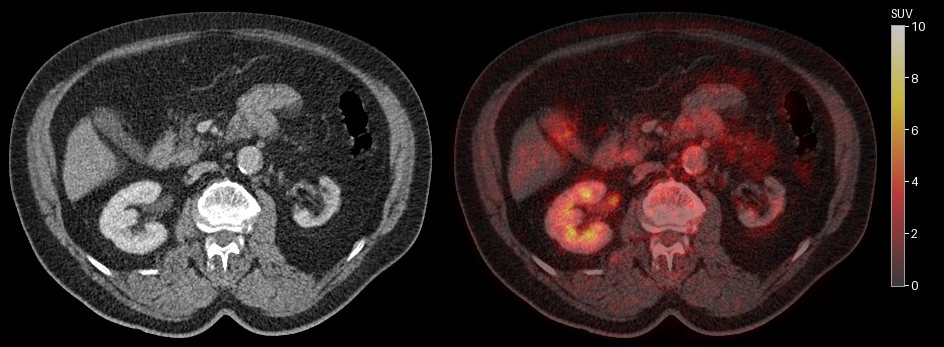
FDG PET/CT, axial slice; left: CT; right: fused PET/CT.
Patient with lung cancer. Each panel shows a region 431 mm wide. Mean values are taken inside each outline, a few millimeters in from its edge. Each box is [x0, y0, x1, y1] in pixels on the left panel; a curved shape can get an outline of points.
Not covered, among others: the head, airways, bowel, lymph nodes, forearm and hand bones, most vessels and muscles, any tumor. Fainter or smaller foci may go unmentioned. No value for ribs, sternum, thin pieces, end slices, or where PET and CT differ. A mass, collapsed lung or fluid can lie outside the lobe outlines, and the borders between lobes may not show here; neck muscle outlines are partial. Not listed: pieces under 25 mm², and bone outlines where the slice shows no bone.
Abdominal level.
The gallbladder is at outline 98,108 111,113 121,130 137,145 137,153 130,153 96,126 93,119. The left kidney is at [293, 176, 340, 227], mean SUV 1.6. Right kidney, [99, 180, 166, 253], mean SUV 3.9. Liver: [62, 119, 115, 199]. Pancreas, [173, 122, 206, 164], mean SUV 2.1. Stomach with its contents: [247, 59, 254, 65]. Aorta, [236, 147, 262, 172], mean SUV 2.6. IVC at [189, 162, 211, 176]. Left paraspinal muscles, [230, 254, 309, 312], mean SUV 0.8. The right paraspinal muscles are at [133, 262, 218, 313], mean SUV 0.9. Left psoas muscle [256, 191, 274, 241]: mean SUV 1.0. Right psoas muscle, [175, 202, 192, 239], mean SUV 1.3. Vertebrae (parts of two levels), [198, 180, 258, 224] and [199, 225, 218, 232] and [239, 236, 243, 244] and [209, 243, 237, 269], mean SUV 2.9. Right ribs at [87, 254, 109, 273] and [139, 270, 155, 273]. Left rib: [349, 240, 363, 258].
Increased uptake in or close to the right kidney lies at [114, 197, 156, 243], [132, 187, 147, 202] and [164, 196, 173, 205]; highest among them: SUV up to 7.0 here.